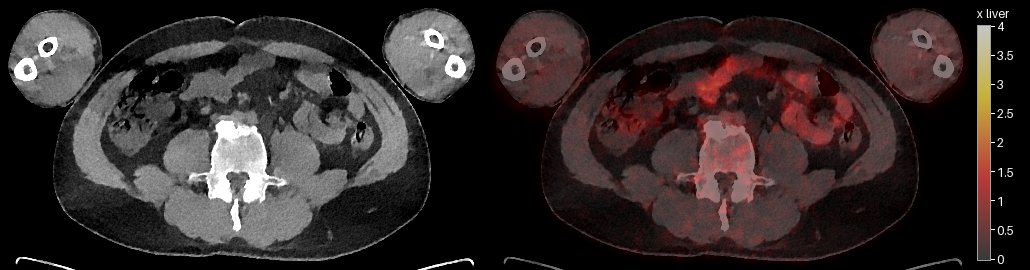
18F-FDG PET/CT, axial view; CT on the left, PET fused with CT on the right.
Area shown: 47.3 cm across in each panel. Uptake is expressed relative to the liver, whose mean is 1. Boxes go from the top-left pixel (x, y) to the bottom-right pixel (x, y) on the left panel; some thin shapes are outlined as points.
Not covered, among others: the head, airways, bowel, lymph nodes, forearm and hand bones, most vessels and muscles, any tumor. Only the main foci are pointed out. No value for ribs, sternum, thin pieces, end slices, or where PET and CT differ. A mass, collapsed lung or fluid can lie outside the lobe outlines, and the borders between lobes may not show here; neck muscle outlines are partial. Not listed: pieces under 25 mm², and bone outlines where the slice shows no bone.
The slice passes through the abdomen.
| Structure | Location | Uptake |
|---|---|---|
| left common iliac artery | (247, 111) to (257, 123) | - |
| right common iliac artery | (233, 110) to (244, 120) | - |
| left deep back muscles | (244, 188) to (309, 243) | mean uptake 0.2 times the liver's |
| right deep back muscles | (165, 188) to (230, 240) | mean uptake 0.2 times the liver's |
| left psoas | (270, 131) to (317, 177) | mean uptake 0.2 times the liver's |
| right psoas | (167, 131) to (209, 172) | mean uptake 0.2 times the liver's |
| vertebrae (parts of two levels) | (191, 124) to (281, 200) and (217, 187) to (230, 200) and (243, 189) to (256, 200) and (231, 203) to (239, 228) | mean uptake 0.6 times the liver's |